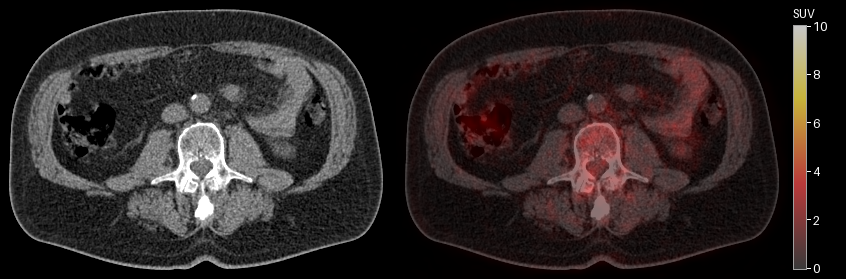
18F-FDG PET/CT, axial view; left: CT; right: fused PET/CT.
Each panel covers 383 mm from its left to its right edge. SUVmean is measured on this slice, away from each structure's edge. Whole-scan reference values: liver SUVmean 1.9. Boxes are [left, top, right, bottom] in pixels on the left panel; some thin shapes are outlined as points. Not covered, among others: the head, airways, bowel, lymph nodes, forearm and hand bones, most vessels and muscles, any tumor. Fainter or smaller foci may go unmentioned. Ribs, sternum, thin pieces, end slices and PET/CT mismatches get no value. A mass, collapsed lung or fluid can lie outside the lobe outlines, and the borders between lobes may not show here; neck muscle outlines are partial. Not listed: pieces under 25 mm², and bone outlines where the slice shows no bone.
The slice passes through the abdomen.
[{"structure": "aorta", "location": "[190, 93, 210, 112]", "uptake": "SUVmean 0.9, below the liver"}, {"structure": "inferior vena cava", "location": "[162, 103, 186, 122]", "uptake": "SUVmean 0.7, well below the liver"}, {"structure": "left deep back muscles", "location": "[213, 183, 269, 232]", "uptake": "SUVmean 0.8"}, {"structure": "right deep back muscles", "location": "[131, 186, 193, 232]", "uptake": "SUVmean 0.7"}, {"structure": "left psoas", "location": "[228, 126, 262, 170]", "uptake": "SUVmean 0.8"}, {"structure": "right psoas", "location": "[136, 131, 170, 175]", "uptake": "SUVmean 0.6"}, {"structure": "vertebrae (parts of two levels)", "location": "outline 195,124 213,124 219,130 226,166 251,181 231,178 225,187 221,186 214,175 206,178 214,164 208,158 198,158 188,164 188,169 197,178 188,178 182,189 178,190 173,180 152,183 177,169 180,164 178,138 183,130 and [184, 179, 197, 192] and [209, 181, 217, 189] and [195, 199, 211, 218]", "uptake": "SUVmean 1.8"}]